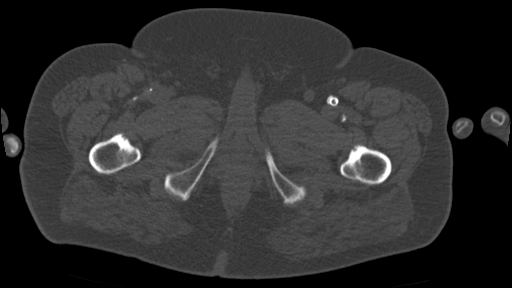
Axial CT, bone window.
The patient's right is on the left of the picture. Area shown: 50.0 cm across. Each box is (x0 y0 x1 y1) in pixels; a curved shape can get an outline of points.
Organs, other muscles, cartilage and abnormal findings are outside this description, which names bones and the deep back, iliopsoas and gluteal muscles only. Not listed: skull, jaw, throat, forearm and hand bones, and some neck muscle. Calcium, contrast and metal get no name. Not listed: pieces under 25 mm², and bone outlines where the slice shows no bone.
Pelvic level.
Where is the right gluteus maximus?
At (67 180 187 240).
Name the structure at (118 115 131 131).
Right iliopsoas muscle.
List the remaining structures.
Left gluteus maximus: (272 195 408 256)
Left iliopsoas muscle: (348 130 360 142)
Left ischiopubic ramus and ischium: outline 265,149 269,149 279,172 305,189 302,200 294,203 283,201 272,180
Right ischiopubic ramus and ischium: outline 215,138 217,143 213,155 187,199 169,194 164,187 165,176 195,164
Right femur: (88 133 140 174)
Left femur: (340 144 391 184)